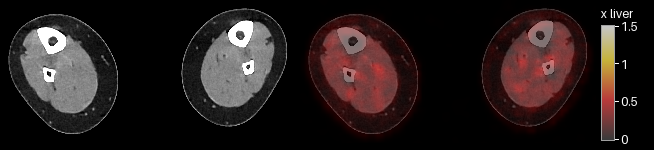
[18F]FDG PET/CT, transverse slice; CT on the left, PET fused with CT on the right.
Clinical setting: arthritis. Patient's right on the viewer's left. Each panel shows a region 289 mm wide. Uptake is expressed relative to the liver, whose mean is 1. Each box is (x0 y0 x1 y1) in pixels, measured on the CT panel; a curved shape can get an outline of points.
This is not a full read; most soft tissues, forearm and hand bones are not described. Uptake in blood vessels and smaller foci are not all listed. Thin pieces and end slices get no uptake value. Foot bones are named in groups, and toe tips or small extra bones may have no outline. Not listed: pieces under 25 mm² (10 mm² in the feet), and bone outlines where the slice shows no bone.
The slice passes through the lower legs.
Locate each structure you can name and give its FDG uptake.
[{"structure": "left fibula", "location": "(243 61 254 75)"}, {"structure": "right fibula", "location": "(43 68 54 83)"}, {"structure": "left tibia", "location": "(227 19 254 47)", "uptake": "mean uptake 0.1 times the liver's"}, {"structure": "right tibia", "location": "(38 27 65 55)", "uptake": "mean uptake 0.1 times the liver's"}]